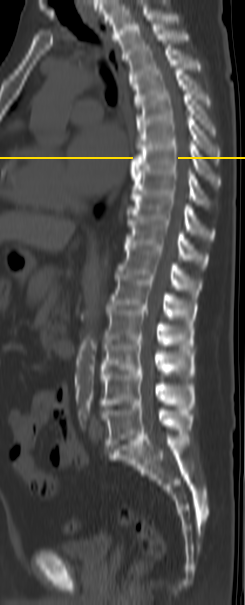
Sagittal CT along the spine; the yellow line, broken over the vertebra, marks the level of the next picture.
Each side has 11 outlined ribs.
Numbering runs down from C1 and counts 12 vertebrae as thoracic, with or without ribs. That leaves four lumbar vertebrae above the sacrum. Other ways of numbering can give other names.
The slice is at T7.
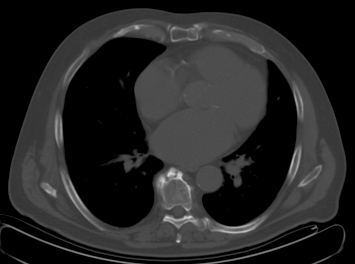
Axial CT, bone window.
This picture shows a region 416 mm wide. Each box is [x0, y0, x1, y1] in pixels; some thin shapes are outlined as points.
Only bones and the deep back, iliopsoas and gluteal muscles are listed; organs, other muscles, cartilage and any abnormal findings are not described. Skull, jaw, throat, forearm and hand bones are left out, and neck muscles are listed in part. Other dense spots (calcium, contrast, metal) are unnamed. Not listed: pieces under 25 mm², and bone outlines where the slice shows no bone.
[{"structure": "part of T6", "location": "[176, 234, 180, 241]"}, {"structure": "T7 vertebra", "location": "[160, 171, 191, 210] and [163, 216, 205, 230]"}, {"structure": "left 4th rib", "location": "[259, 48, 268, 54]"}, {"structure": "left 5th rib", "location": "[293, 85, 302, 119]"}, {"structure": "left 6th rib", "location": "[287, 146, 300, 183]"}, {"structure": "left 7th rib", "location": "outline 263,216 265,218 253,229 236,233 213,231 204,220 206,218 213,225 217,223 226,227 240,227"}, {"structure": "right 5th rib", "location": "outline 81,55 83,59 82,62 68,83 64,84 66,73 74,61"}, {"structure": "right 6th rib", "location": "[55, 114, 62, 146]"}, {"structure": "right 7th rib", "location": "outline 65,174 95,223 104,229 94,225 74,204 63,181 62,175"}, {"structure": "sternum", "location": "[169, 26, 197, 41]"}, {"structure": "left scapula", "location": "[299, 166, 320, 186]"}, {"structure": "right scapula", "location": "[43, 183, 56, 196]"}, {"structure": "left deep back muscles", "location": "[182, 225, 215, 242]"}, {"structure": "right deep back muscles", "location": "[139, 224, 174, 241]"}]